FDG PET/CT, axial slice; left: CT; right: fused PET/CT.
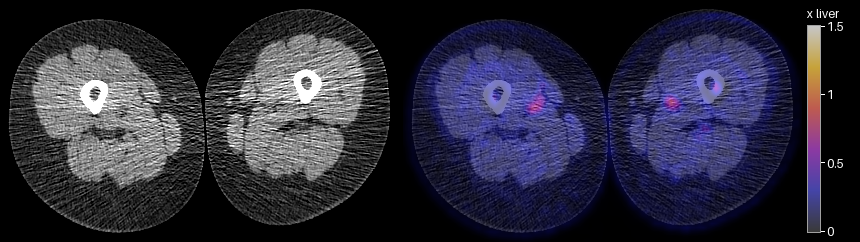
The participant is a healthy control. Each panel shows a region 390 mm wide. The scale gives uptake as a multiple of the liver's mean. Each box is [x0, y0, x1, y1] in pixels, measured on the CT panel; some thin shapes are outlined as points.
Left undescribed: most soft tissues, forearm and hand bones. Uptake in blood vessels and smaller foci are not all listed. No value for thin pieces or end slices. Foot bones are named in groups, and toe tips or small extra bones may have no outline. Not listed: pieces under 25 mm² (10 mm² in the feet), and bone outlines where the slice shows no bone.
Thighs.
Left femur, [293, 69, 321, 102], mean uptake 0.2 times the liver's. Right femur [80, 79, 108, 113]: mean uptake 0.2 times the liver's.